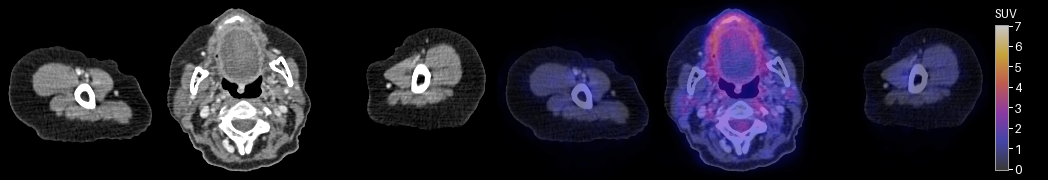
[18F]FDG PET/CT, axial slice; left: CT; right: fused PET/CT.
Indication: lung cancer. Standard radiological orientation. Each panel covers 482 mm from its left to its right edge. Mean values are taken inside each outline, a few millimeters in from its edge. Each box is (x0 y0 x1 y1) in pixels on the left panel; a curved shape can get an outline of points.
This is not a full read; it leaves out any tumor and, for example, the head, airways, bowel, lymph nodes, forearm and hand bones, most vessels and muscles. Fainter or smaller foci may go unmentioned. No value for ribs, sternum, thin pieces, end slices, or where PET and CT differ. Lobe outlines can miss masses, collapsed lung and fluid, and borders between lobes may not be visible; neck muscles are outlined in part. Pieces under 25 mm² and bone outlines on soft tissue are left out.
Level of the upper cervical spine.
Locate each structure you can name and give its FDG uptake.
Left humerus (411 65 429 93): mean SUV 0.7. Right humerus (75 84 95 109): mean SUV 0.9. Cervical vertebra (218 102 268 154) and (264 108 270 118): mean SUV 1.4.